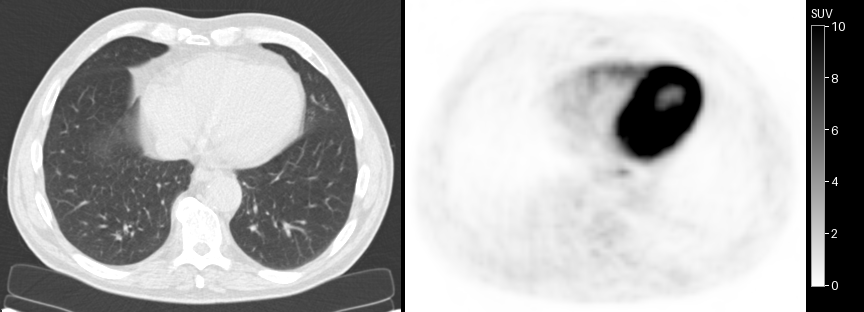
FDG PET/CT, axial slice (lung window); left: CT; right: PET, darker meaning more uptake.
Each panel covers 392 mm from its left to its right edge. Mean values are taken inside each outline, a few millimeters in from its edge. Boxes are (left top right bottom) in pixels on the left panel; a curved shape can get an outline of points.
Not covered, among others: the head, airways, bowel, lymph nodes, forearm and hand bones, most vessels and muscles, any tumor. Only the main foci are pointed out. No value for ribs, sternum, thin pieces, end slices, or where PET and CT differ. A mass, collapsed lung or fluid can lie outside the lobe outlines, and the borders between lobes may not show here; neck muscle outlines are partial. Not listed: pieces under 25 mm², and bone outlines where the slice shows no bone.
Chest.
| Structure | Location | Uptake |
|---|---|---|
| left lower lobe | (229 126 357 270) | SUVmean 0.4 |
| right lower lobe | (43 71 192 265) | SUVmean 0.4 |
| right middle lobe | (69 37 168 79) | SUVmean 0.5 |
| left upper lobe | outline 261,43 291,47 328,78 342,101 349,125 321,125 300,131 306,103 300,75 280,54 267,50 | SUVmean 0.5 |
| myocardium | outline 263,66 282,67 296,78 300,89 299,116 291,131 266,153 249,160 229,159 207,136 206,120 238,81 | SUVmean 9.5 |
| right atrium | (144 86 200 150) | SUVmean 1.8 |
| left ventricle | (218 74 293 147) | above SUV 10, the top of the scale |
| right ventricle | (173 54 262 122) | SUVmean 3.5 |
| aorta | (206 175 240 211) | SUVmean 1.3 |
| inferior vena cava | (155 138 188 159) | - |
| left deep back muscles | (206 269 254 288) | SUVmean 0.8 |
| right deep back muscles | (143 266 194 287) | SUVmean 0.9 |
| sternum | (187 34 209 44) | - |
| vertebrae (parts of two levels) | (168 199 230 270) and (196 276 203 287) | SUVmean 1.4 |
| right ribs | (43 84 59 116) and (32 141 42 171) and (36 194 51 227) and outline 75,255 113,271 131,273 120,277 100,276 81,265 75,259 | - |
| left ribs | outline 303,43 322,61 326,69 325,73 318,70 313,63 297,50 and (349 103 362 139) and (355 166 368 197) and (329 221 354 256) and (258 269 299 282) | - |